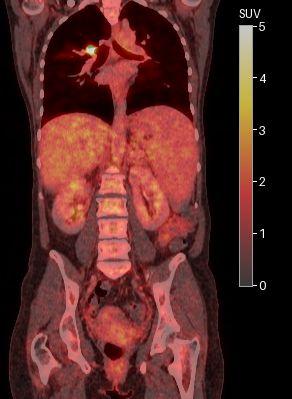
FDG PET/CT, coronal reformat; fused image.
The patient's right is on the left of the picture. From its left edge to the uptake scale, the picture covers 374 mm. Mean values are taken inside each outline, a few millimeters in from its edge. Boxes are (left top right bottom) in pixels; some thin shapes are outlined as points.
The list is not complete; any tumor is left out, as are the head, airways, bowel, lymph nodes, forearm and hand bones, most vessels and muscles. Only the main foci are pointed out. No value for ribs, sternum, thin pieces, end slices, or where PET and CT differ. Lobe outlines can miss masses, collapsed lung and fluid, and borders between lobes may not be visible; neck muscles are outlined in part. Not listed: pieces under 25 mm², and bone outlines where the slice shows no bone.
The plane lies in the middle of the trunk.
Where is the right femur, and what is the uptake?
At (31 333 59 383); SUVmean about 0.7.
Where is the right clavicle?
At (68 0 73 6).
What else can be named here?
Left humerus: (182 0 199 6)
Left gluteus minimus: outline 173,300 178,303 183,316 186,318 192,330 190,334 187,334 177,321 172,306; SUVmean about 0.8
Right upper lobe: (44 6 109 65); SUVmean about 0.5, well below the liver
Left inferior pubic (ischiopubic) ramus and ischium: (140 362 145 372)
Spleen: (136 107 195 211); SUVmean about 1.8, below the liver
Right gluteus minimus: outline 62,303 63,306 56,329 51,332 46,332 49,324 59,314
Left upper lobe: (120 2 187 78); SUVmean about 0.5, well below the liver
Right ilium, acetabulum and ischium: outline 51,249 56,251 62,262 65,274 77,287 77,299 73,316 80,353 82,359 89,365 89,372 83,372 80,363 69,357 67,345 59,334 60,320 66,308 66,290 57,262 49,254; SUVmean about 1.3
Left adrenal gland: (127 157 133 164)
Right humerus: (23 0 42 14); SUVmean about 0.7
Stomach: (128 112 146 128); SUVmean about 1.6, below the liver
Right adrenal gland: (90 155 101 169)
Liver: (40 112 107 192); SUVmean about 2.2
Right lower lobe: (41 64 112 125); SUVmean about 0.5, well below the liver
Left atrium: (104 66 127 83); SUVmean about 1.5, below the liver
Right gluteus maximus: (31 315 32 323)
Sacrum: (97 260 129 278); SUVmean about 1.8
Left femur: (162 330 198 398); SUVmean about 1.2
Left lower lobe: (126 69 192 121); SUVmean about 0.5, well below the liver
Right psoas: (75 199 96 263); SUVmean about 0.7
Right gluteus medius: (31 259 59 334); SUVmean about 0.6
Left iliopsoas: (153 260 168 278)
Aorta: (111 97 125 164) and (119 28 134 46); SUVmean about 1.8, below the liver
Right iliopsoas: (61 255 79 280); SUVmean about 0.6
Left ilium and acetabulum: outline 177,253 183,253 185,258 179,262 178,267 174,270 168,290 168,301 174,321 178,324 178,331 167,332 164,335 164,349 151,355 151,345 158,323 158,307 153,287 155,283 162,283 168,278 171,272 169,264; SUVmean about 1.3
Right kidney: (52 178 84 233); SUVmean about 1.7, below the liver
Left ribs: (134 0 145 5) and (158 11 166 16) and (174 24 178 29) and (180 37 184 44) and (185 52 188 59) and (188 67 190 74) and (188 84 190 91) and (190 105 192 113) and (194 129 197 139) and (197 163 199 169) and (195 202 196 207)
Vertebrae (parts of 8 levels): (102 0 120 6) and (104 7 117 21) and (110 21 115 23) and (106 169 117 171) and (99 174 125 192) and (96 199 127 214) and (97 219 126 237) and (97 240 129 259); SUVmean about 2.0
Pancreas: (133 155 145 164)
Left gluteus medius: (174 262 202 332); SUVmean about 0.7
Left psoas: (127 197 152 259); SUVmean about 0.6
Right ribs: (79 0 97 8) and (58 17 66 23) and (47 34 51 38) and (43 45 46 51) and (40 60 43 66) and (40 75 42 80) and (40 90 42 98) and (40 107 42 115) and (38 129 39 139) and (37 159 39 168) and (38 193 42 198)
Left kidney: (129 167 168 229); SUVmean about 1.9, similar to the liver
Portal and splenic vein: (130 150 143 156) and (146 142 150 145)
Pulmonary artery: (130 45 143 55)
Focal uptake in the right lung field, in or next to the right upper lobe, at (85 45 95 53): peak over SUV 5, where the scale ends.